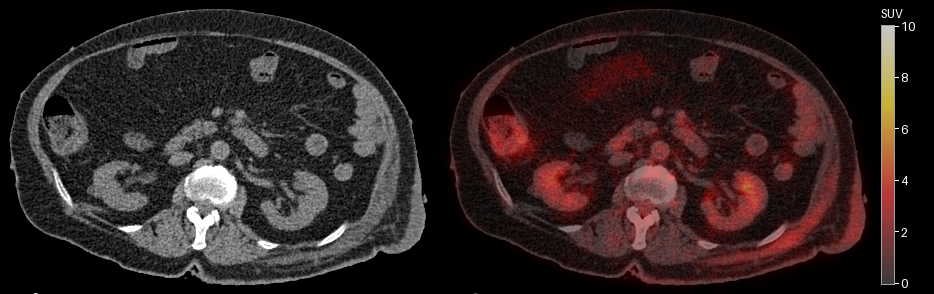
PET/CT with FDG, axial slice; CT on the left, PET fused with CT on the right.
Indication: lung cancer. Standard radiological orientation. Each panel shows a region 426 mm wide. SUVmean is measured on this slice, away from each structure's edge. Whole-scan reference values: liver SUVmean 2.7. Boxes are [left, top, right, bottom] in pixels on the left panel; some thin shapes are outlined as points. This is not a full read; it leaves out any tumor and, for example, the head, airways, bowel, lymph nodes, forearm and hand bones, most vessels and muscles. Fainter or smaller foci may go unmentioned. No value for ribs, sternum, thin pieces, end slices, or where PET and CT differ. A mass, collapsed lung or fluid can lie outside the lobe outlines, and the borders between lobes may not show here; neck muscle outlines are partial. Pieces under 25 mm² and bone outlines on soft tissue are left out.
Abdomen.
[{"structure": "left kidney", "location": "[261, 170, 328, 229]", "uptake": "SUVmean about 2.9, similar to the liver"}, {"structure": "right kidney", "location": "[90, 161, 148, 210]", "uptake": "SUVmean about 2.8, similar to the liver"}, {"structure": "pancreas", "location": "[182, 119, 215, 138]", "uptake": "SUVmean about 1.2, below the liver"}, {"structure": "aorta", "location": "[210, 141, 229, 158]", "uptake": "SUVmean about 2.1, below the liver"}, {"structure": "inferior vena cava", "location": "[170, 151, 192, 164]"}, {"structure": "left deep back muscles", "location": "[209, 225, 255, 263]", "uptake": "SUVmean about 0.9"}, {"structure": "right deep back muscles", "location": "[138, 218, 192, 254]", "uptake": "SUVmean about 1.0"}, {"structure": "left psoas", "location": "[233, 188, 245, 213]"}, {"structure": "right psoas", "location": "[173, 184, 181, 203]"}, {"structure": "vertebrae (parts of two levels)", "location": "[192, 167, 235, 200] and [187, 207, 197, 217] and [212, 210, 218, 223] and [190, 213, 214, 249]", "uptake": "SUVmean about 1.7"}, {"structure": "right ribs", "location": "[52, 168, 71, 204] and [118, 225, 140, 230]"}, {"structure": "left ribs", "location": "[319, 224, 346, 244] and [259, 241, 278, 247]"}]
Increased uptake in or close to the left kidney lies at [302, 181, 313, 193] and [312, 197, 315, 203]; brightest of these: peak SUV 5.3 in this picture. On PET there is increased uptake at [108, 173, 117, 182], in or next to the right kidney (peak SUV 4.2 in this picture).